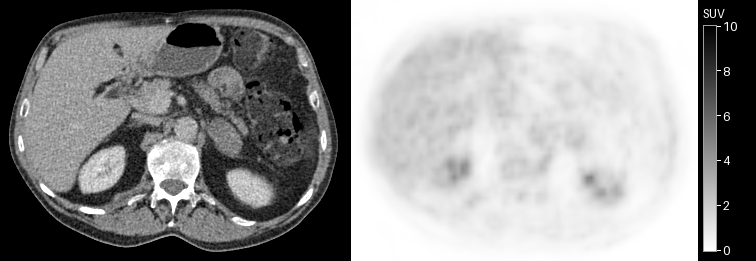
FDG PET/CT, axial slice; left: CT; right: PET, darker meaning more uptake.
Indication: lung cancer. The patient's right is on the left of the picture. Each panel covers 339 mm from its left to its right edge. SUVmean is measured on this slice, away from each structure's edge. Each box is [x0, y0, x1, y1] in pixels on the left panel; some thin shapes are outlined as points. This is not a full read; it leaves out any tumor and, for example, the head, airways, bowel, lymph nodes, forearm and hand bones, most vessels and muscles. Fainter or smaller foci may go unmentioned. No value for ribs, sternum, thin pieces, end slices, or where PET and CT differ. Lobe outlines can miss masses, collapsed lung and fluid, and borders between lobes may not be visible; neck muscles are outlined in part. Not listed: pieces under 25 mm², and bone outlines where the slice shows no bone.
Abdominal level.
| Structure | Location | Uptake |
|---|---|---|
| left kidney | [226, 169, 271, 206] | SUVmean 2.7 |
| right kidney | [78, 146, 125, 192] | SUVmean 2.8 |
| liver | [24, 26, 173, 191] | SUVmean 2.0 |
| pancreas | [138, 78, 169, 111] and outline 200,83 213,90 220,103 228,104 222,109 229,110 239,118 242,128 228,114 215,111 200,96 194,85 | SUVmean 1.7 |
| stomach | [130, 24, 222, 76] | SUVmean 0.9 |
| aorta | [174, 117, 197, 139] | SUVmean 1.7 |
| inferior vena cava | [135, 113, 159, 123] | - |
| portal and splenic vein | [149, 92, 171, 112] | SUVmean 1.6 |
| left deep back muscles | [178, 206, 242, 239] | SUVmean 0.7 |
| right deep back muscles | [101, 206, 168, 233] | SUVmean 0.8 |
| vertebra | [147, 144, 199, 212] | SUVmean 1.8 |
| right ribs | [21, 100, 28, 116] and [18, 135, 23, 149] and [40, 184, 52, 196] and [80, 207, 103, 212] | - |
| left ribs | [309, 94, 317, 106] and [321, 130, 325, 148] and [298, 189, 313, 205] and [234, 218, 254, 225] | - |
On PET there is increased uptake at [235, 176, 241, 181], in or next to the left kidney (peak SUV 4.8 in this picture). Increased uptake in or close to the right kidney lies at [110, 164, 115, 173]; peak SUV 4.5 in this picture.